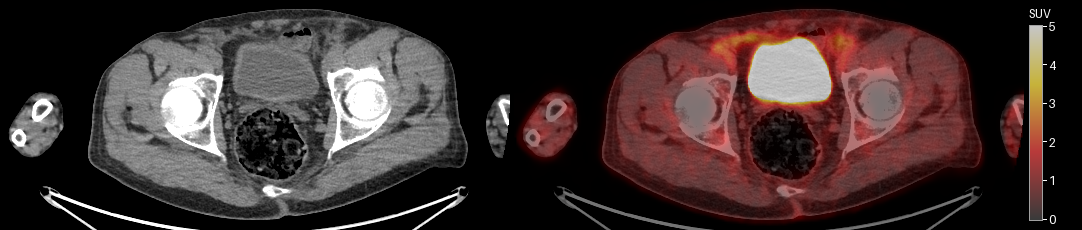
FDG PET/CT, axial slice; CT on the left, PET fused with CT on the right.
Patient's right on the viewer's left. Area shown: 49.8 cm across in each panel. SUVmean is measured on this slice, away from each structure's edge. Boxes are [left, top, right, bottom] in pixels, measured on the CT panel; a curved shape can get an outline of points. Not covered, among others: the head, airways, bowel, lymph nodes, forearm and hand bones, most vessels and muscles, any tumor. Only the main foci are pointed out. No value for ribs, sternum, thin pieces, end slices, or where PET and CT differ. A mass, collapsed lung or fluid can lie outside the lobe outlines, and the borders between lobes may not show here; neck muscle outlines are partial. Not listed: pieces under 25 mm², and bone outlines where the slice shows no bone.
Pelvic level.
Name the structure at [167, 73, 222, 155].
Right hip bone around the acetabulum, SUVmean 0.8.
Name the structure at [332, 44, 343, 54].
Left external iliac or femoral artery.
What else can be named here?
Right femur: [160, 87, 202, 126]; SUVmean 0.2
Right external iliac or femoral vein: [208, 51, 221, 67]
Left gluteus medius: [411, 54, 440, 123]; SUVmean 0.8
Right external iliac or femoral artery: [197, 45, 210, 54]
Left iliopsoas: [340, 32, 391, 66]; SUVmean 0.8
Urinary bladder: [233, 43, 318, 100]; peak above SUV 5, the top of the scale
Left external iliac or femoral vein: [322, 51, 336, 69]
Right gluteus maximus: [109, 137, 253, 205]; SUVmean 0.7
Right iliopsoas: [155, 43, 209, 74]; SUVmean 0.9
Left gluteus maximus: outline 436,118 443,120 447,132 443,144 434,151 398,163 330,195 320,198 304,195 306,187 339,161; SUVmean 0.8
Left hip bone around the acetabulum: [327, 67, 388, 156]; SUVmean 0.8
Left femur: [345, 81, 388, 119]; SUVmean 0.2
Right gluteus medius: [103, 71, 138, 139]; SUVmean 0.8
Left gluteus minimus: [395, 53, 415, 118]; SUVmean 0.8
Coccyx or lowest sacrum: [263, 186, 288, 196]
Right gluteus minimus: [130, 89, 165, 135]; SUVmean 0.8